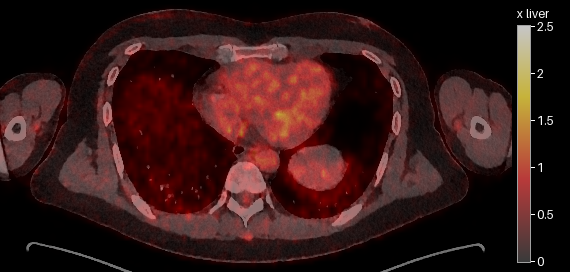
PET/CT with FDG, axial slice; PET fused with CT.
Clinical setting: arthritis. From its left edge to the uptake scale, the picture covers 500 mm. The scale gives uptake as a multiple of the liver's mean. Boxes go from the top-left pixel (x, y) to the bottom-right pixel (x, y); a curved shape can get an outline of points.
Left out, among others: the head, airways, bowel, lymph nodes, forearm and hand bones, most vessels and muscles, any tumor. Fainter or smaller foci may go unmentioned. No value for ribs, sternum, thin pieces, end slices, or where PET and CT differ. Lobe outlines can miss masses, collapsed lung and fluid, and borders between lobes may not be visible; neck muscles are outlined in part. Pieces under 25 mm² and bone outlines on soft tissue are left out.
Level of the lung bases and upper abdomen.
[{"structure": "left lower lobe", "location": "(272, 108) to (392, 218)", "uptake": "mean uptake 0.3 times the liver's"}, {"structure": "right lower lobe", "location": "(112, 96) to (235, 213)", "uptake": "mean uptake 0.4 times the liver's"}, {"structure": "right middle lobe", "location": "(112, 50) to (212, 110)", "uptake": "mean uptake 0.3 times the liver's"}, {"structure": "left upper lobe", "location": "(322, 53) to (392, 115)", "uptake": "mean uptake 0.1 times the liver's"}, {"structure": "spleen", "location": "(288, 148) to (346, 190)", "uptake": "mean uptake 0.7 times the liver's"}, {"structure": "myocardium", "location": "outline (304, 61) (320, 64) (328, 72) (331, 100) (327, 116) (310, 136) (299, 142) (291, 145) (269, 142) (252, 123) (252, 109) (274, 81)", "uptake": "mean uptake 0.7 times the liver's"}, {"structure": "right atrium", "location": "(195, 91) to (245, 136)", "uptake": "mean uptake 0.7 times the liver's"}, {"structure": "left ventricle", "location": "(261, 69) to (325, 134)", "uptake": "mean uptake 0.9 times the liver's"}, {"structure": "right ventricle", "location": "(220, 60) to (299, 113)", "uptake": "mean uptake 0.8 times the liver's"}, {"structure": "aorta", "location": "(255, 150) to (278, 172)", "uptake": "mean uptake 0.9 times the liver's"}, {"structure": "left deep back muscles", "location": "(251, 214) to (303, 237)", "uptake": "mean uptake 0.3 times the liver's"}, {"structure": "right deep back muscles", "location": "(188, 212) to (240, 236)", "uptake": "mean uptake 0.3 times the liver's"}, {"structure": "left humerus", "location": "(471, 116) to (492, 139)", "uptake": "mean uptake 0.2 times the liver's"}, {"structure": "right humerus", "location": "(4, 116) to (25, 141)", "uptake": "mean uptake 0.2 times the liver's"}, {"structure": "sternum", "location": "(233, 45) to (275, 59)"}, {"structure": "vertebrae (parts of two levels)", "location": "(226, 162) to (264, 192) and (229, 197) to (237, 205) and (252, 197) to (261, 205) and (229, 205) to (261, 225)"}, {"structure": "right ribs", "location": "(124, 44) to (139, 54) and (107, 68) to (117, 85) and (103, 103) to (111, 127) and (114, 144) to (123, 179) and (211, 193) to (226, 211) and (132, 195) to (156, 217)"}, {"structure": "left ribs", "location": "(363, 51) to (380, 63) and (391, 78) to (400, 97) and (392, 112) to (400, 136) and (374, 154) to (387, 187) and (331, 205) to (359, 225)"}]